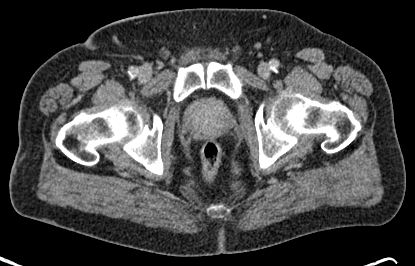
CT, axial slice, soft-tissue window.
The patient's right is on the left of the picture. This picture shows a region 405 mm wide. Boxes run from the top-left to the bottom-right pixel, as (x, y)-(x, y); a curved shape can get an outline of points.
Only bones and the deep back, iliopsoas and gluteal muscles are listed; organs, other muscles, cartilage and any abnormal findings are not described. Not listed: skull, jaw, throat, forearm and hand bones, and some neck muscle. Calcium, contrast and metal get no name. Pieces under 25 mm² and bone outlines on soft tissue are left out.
Pelvis.
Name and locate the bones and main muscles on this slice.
Anatomy:
Left acetabulum and ischium: (254, 105)-(296, 168)
Left pubic bone: (207, 63)-(241, 98)
Right acetabulum and ischium: (125, 115)-(162, 174)
Right pubic bone: (173, 65)-(204, 101)
Coccyx or lowest sacrum: (208, 205)-(229, 216)
Left femur: (270, 93)-(360, 152)
Right femur: (56, 105)-(143, 165)
Left gluteus maximus: (240, 146)-(378, 228)
Right gluteus maximus: (43, 165)-(195, 233)
Left iliopsoas: (285, 68)-(323, 96)
Right iliopsoas: (94, 80)-(124, 104)